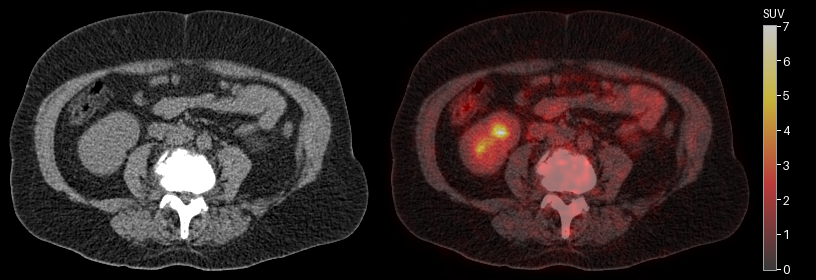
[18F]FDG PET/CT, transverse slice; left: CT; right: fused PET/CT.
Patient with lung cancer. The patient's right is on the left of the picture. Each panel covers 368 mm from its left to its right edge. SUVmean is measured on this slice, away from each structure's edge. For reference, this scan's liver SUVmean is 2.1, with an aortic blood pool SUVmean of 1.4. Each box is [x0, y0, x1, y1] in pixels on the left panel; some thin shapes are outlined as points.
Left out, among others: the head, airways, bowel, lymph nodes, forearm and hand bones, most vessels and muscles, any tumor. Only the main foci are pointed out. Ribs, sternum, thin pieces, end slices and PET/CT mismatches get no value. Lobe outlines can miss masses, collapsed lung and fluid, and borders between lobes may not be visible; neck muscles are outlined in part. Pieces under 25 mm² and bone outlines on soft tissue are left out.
The slice passes through the abdomen.
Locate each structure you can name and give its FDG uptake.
| Structure | Location | Uptake |
|---|---|---|
| right kidney | [78, 111, 139, 173] | SUVmean about 2.3, similar to the liver |
| aorta | [197, 133, 211, 149] | - |
| inferior vena cava | [166, 134, 183, 144] | - |
| left deep back muscles | [192, 210, 245, 246] | SUVmean about 0.6 |
| right deep back muscles | [113, 207, 177, 242] | SUVmean about 0.6 |
| left psoas | [218, 148, 248, 196] | SUVmean about 0.8 |
| right psoas | [124, 145, 151, 192] | SUVmean about 0.7 |
| vertebrae (parts of two levels) | [157, 150, 214, 192] and [157, 157, 162, 167] and [160, 196, 171, 207] and [170, 197, 200, 238] and [197, 197, 206, 210] | SUVmean about 1.4 |
On PET there is increased uptake at [96, 143, 103, 152] and [111, 125, 126, 137], in or next to the right kidney (brightest of these: peak over SUV 7, where the scale ends).